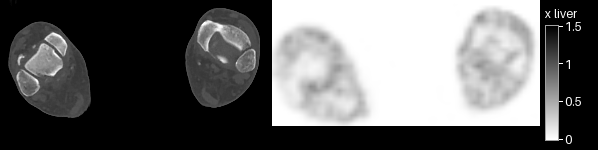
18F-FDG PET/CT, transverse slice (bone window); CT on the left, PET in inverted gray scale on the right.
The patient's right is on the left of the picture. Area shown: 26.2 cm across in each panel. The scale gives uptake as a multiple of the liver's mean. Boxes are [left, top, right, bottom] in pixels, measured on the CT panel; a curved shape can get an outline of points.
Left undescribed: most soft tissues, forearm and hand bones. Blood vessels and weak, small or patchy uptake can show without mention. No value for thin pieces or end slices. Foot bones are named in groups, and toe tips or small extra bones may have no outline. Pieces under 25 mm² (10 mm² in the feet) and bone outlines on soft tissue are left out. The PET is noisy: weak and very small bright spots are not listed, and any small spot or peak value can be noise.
Ankle or foot level.
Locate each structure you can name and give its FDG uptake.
Structures:
- Left fibula: [236, 48, 256, 72]; about 0.2 x liver
- Right fibula: [16, 66, 39, 95]; about 0.2 x liver
- Left tibia: [197, 19, 251, 64]; about 0.2 x liver
- Right tibia: [44, 31, 66, 56] and [17, 48, 30, 64]; about 0.4 x liver
- Left tarsal bones: [206, 34, 236, 61]
- Right tarsal bones: [20, 39, 64, 81]; about 0.2 x liver